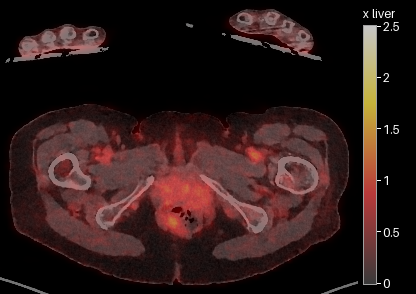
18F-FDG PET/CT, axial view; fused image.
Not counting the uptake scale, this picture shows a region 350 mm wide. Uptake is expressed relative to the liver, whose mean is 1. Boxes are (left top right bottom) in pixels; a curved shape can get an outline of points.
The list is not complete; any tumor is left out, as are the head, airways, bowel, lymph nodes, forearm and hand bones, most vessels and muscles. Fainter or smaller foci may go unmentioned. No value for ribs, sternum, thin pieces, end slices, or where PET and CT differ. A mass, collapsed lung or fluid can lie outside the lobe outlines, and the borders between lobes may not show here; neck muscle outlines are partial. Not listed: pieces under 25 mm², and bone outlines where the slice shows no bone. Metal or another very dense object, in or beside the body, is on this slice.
Pelvis.
Structures:
Left gluteus maximus: outline 314,201 317,211 313,223 299,237 265,254 236,258 218,255 218,247 224,242 262,235 280,222 293,218; mean uptake 0.2 times the liver's
Right gluteus maximus: outline 46,198 51,198 89,227 136,239 142,245 142,251 110,254 70,240 47,221 43,207; mean uptake 0.3 times the liver's
Left iliopsoas: (269 158 276 166)
Left inferior pubic (ischiopubic) ramus and ischium: outline 201,175 215,180 237,201 263,209 267,217 264,228 251,231 242,215 204,182; mean uptake 0.3 times the liver's
Right inferior pubic (ischiopubic) ramus and ischium: outline 148,177 152,178 149,185 112,225 102,228 96,219 98,210 123,200; mean uptake 0.3 times the liver's
Left femur: (274 154 318 193); mean uptake 0.3 times the liver's
Right femur: (49 151 89 188); mean uptake 0.3 times the liver's